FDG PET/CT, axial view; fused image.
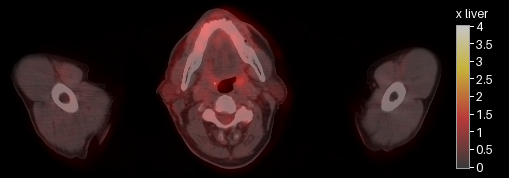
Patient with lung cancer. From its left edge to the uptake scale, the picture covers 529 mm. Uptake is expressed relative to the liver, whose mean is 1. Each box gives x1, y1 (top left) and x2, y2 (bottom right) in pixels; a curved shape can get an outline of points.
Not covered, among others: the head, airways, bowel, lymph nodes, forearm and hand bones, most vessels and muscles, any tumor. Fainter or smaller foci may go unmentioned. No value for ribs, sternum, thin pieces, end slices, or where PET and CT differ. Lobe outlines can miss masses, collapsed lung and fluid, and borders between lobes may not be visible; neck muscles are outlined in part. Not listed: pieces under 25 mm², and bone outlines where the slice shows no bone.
Level of the upper cervical spine.
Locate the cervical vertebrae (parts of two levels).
At x1=217 y1=95 x2=233 y2=110 and x1=226 y1=104 x2=235 y2=112 and x1=216 y1=105 x2=223 y2=111 and x1=236 y1=107 x2=251 y2=121 and x1=203 y1=110 x2=213 y2=119 and x1=208 y1=115 x2=239 y2=127.
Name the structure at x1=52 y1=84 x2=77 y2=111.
Right humerus, mean uptake 0.3 times the liver's.
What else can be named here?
Left humerus: x1=382 y1=82 x2=404 y2=111; mean uptake 0.2 times the liver's